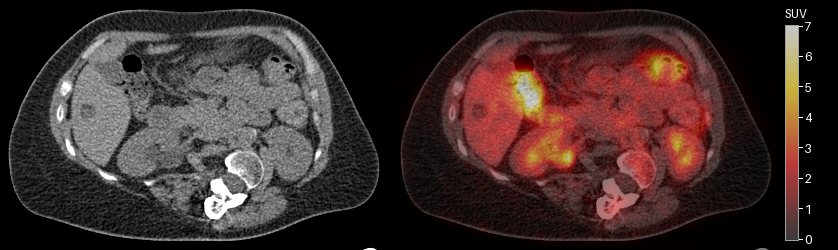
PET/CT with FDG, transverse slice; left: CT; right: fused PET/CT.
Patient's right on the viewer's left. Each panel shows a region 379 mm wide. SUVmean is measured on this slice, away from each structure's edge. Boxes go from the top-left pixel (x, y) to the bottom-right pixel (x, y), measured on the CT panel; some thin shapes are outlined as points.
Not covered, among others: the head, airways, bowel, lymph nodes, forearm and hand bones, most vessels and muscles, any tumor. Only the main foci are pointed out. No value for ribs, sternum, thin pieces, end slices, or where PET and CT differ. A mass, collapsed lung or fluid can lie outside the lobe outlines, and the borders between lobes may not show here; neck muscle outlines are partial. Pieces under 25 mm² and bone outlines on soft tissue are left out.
The slice passes through the abdomen.
Outlined structures:
- Gallbladder: (96, 59) to (121, 83); SUVmean 2.1
- Left kidney: (267, 126) to (312, 180); SUVmean 2.9
- Right kidney: (118, 129) to (178, 175); SUVmean 2.7
- Liver: (72, 43) to (131, 165) and (147, 44) to (177, 54); SUVmean 2.1
- Pancreas: (184, 101) to (218, 126); SUVmean 1.7
- Stomach: (212, 44) to (234, 60) and (195, 56) to (209, 63)
- Aorta: (238, 127) to (255, 143); SUVmean 1.6
- Inferior vena cava: (199, 130) to (218, 140)
- Left deep back muscles: (224, 200) to (281, 228); SUVmean 0.6
- Right deep back muscles: (156, 183) to (204, 214); SUVmean 0.6
- Right psoas: (189, 153) to (201, 166)
- Vertebra: (225, 150) to (263, 188) and (212, 180) to (244, 214); SUVmean 2.0
- Right ribs: (61, 83) to (69, 94) and (58, 106) to (63, 118) and (65, 139) to (74, 154) and (99, 169) to (115, 179) and (144, 181) to (152, 184)
Increased uptake in or close to the left kidney lies at (282, 138) to (288, 150) and (291, 156) to (297, 162); highest among them: peak SUV 4.9 in this picture. On PET there is increased uptake at (137, 152) to (145, 161) and (159, 151) to (180, 163), in or next to the right kidney (highest among them: peak SUV 6.4 in this picture).
Further areas of uptake in the abdomen or pelvis: (119, 71) to (149, 115), (259, 56) to (270, 76) and (283, 61) to (289, 74); brightest of these: peak above SUV 7, the top of the scale.